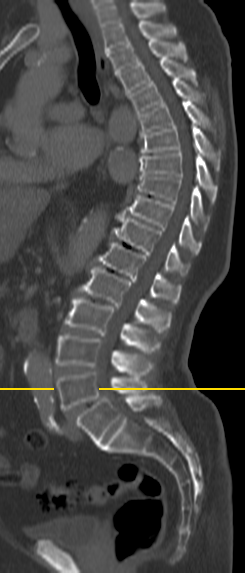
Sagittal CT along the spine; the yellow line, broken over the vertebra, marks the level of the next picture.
Level: L4.
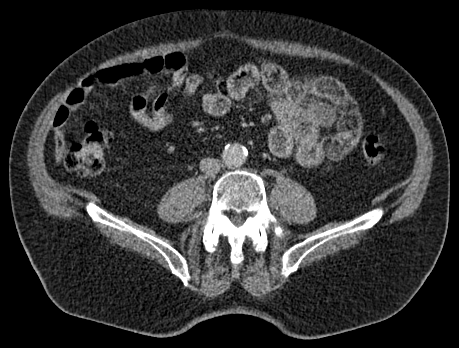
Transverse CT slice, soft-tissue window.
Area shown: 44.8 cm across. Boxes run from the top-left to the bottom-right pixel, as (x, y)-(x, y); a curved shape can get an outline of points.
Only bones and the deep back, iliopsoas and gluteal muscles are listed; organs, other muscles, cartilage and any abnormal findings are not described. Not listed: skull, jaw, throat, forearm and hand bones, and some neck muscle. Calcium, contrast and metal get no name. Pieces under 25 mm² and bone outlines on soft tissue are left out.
Anatomy:
L4: (209, 172)-(273, 261)
Part of L5: (203, 224)-(212, 251) and (260, 227)-(267, 245)
Left iliac bone: outline (374, 208) (381, 208) (382, 214) (372, 226) (323, 241) (299, 261) (295, 271) (289, 272) (287, 277) (282, 274) (282, 258) (289, 248) (306, 238) (347, 224)
Right iliac bone: outline (88, 202) (175, 248) (187, 265) (187, 284) (185, 286) (174, 274) (165, 256) (150, 243) (118, 227) (92, 220) (86, 211)
Left paraspinal muscles: (243, 252)-(278, 292)
Right paraspinal muscles: (188, 241)-(230, 292)
Left gluteus medius: (305, 233)-(365, 264)
Right gluteus medius: outline (96, 225) (115, 228) (147, 242) (158, 250) (164, 264) (160, 266) (139, 252) (111, 243) (97, 234)
Left psoas muscle: (271, 176)-(313, 221)
Right psoas muscle: (160, 178)-(207, 221)